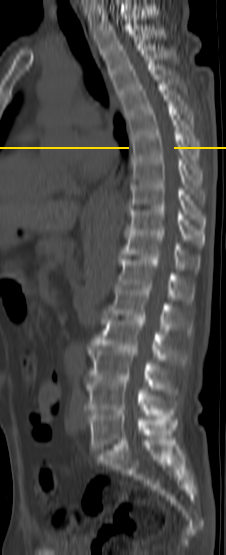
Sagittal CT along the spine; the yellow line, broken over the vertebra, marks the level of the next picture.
The slice is at T7.
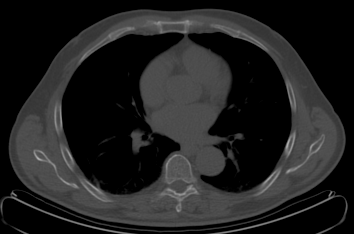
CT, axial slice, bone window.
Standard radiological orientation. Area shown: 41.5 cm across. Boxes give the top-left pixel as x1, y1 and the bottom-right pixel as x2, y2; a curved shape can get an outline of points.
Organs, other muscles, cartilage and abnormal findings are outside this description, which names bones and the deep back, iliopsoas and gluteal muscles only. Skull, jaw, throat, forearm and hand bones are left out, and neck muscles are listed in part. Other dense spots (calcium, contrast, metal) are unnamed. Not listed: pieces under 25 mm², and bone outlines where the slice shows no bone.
Part of T6: x1=176 y1=201 x2=180 y2=211. T7: x1=165 y1=155 x2=192 y2=183 and x1=152 y1=186 x2=197 y2=200. The left rib 4 is at x1=241 y1=34 x2=267 y2=51. Left rib 5 at x1=287 y1=83 x2=295 y2=111. Left rib 6 at x1=284 y1=133 x2=295 y2=157. Left rib 7 at x1=253 y1=170 x2=279 y2=195. Right rib 4 at x1=78 y1=37 x2=110 y2=63. The right rib 5 is at x1=54 y1=105 x2=61 y2=134. Right rib 6 at x1=61 y1=148 x2=74 y2=171. Right rib 7 at x1=83 y1=181 x2=111 y2=201. Sternum: x1=158 y1=21 x2=189 y2=32. The left scapula is at outline 322,135 324,139 318,150 311,154 305,162 295,170 286,173 290,168 299,165 305,160 310,146. The right scapula is at outline 34,150 43,152 54,164 58,174 67,182 74,183 77,187 73,187 62,181 50,163 41,161 35,157. The left paraspinal muscles are at x1=184 y1=197 x2=221 y2=213. Right paraspinal muscles: x1=139 y1=197 x2=174 y2=212.